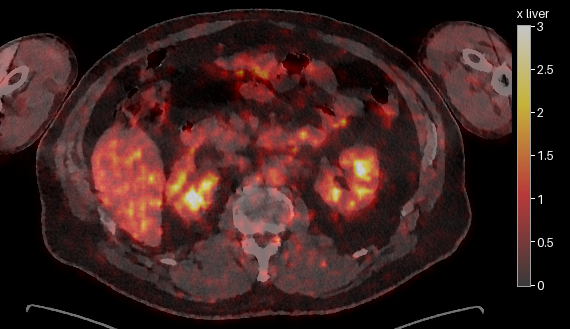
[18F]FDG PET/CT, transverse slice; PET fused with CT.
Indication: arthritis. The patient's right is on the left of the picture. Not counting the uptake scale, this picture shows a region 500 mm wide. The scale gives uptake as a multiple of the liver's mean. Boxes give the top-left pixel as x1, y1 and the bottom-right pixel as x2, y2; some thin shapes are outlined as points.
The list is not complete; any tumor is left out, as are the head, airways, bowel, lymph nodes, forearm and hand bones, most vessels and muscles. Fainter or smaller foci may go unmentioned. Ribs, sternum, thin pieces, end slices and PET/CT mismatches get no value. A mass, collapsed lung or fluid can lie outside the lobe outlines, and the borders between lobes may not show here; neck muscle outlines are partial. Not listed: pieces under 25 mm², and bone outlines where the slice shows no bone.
Abdomen.
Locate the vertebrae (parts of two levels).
At x1=243 y1=186 x2=250 y2=191 and x1=284 y1=196 x2=291 y2=205 and x1=234 y1=210 x2=285 y2=234 and x1=243 y1=238 x2=253 y2=249 and x1=248 y1=241 x2=276 y2=280.
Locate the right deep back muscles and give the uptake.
At x1=175 y1=252 x2=256 y2=297; mean uptake 0.2 times the liver's.
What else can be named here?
Left psoas: x1=294 y1=203 x2=307 y2=232; mean uptake 0.3 times the liver's
Right psoas: x1=220 y1=210 x2=233 y2=232
Left kidney: x1=316 y1=143 x2=378 y2=211; mean uptake 1.4 times the liver's
Left ribs: x1=401 y1=206 x2=410 y2=215 and x1=352 y1=249 x2=367 y2=257
Inferior vena cava: x1=226 y1=154 x2=248 y2=167
Left deep back muscles: x1=271 y1=246 x2=350 y2=292; mean uptake 0.3 times the liver's
Liver: x1=90 y1=126 x2=162 y2=245; here 1.0 times the whole liver's mean
Right ribs: x1=98 y1=210 x2=114 y2=234 and x1=161 y1=258 x2=176 y2=265
Aorta: x1=264 y1=162 x2=287 y2=184; mean uptake 1.0 times the liver's
Pancreas: x1=204 y1=119 x2=248 y2=151; mean uptake 0.5 times the liver's
Right kidney: x1=164 y1=154 x2=218 y2=217; mean uptake 1.6 times the liver's
Increased uptake in or close to the left kidney lies at x1=332 y1=188 x2=339 y2=200, x1=354 y1=160 x2=368 y2=178 and x1=358 y1=189 x2=368 y2=195; highest among them: peak above 3 times the liver's mean, the top of the scale. Increased uptake in or close to the right kidney lies at x1=172 y1=176 x2=184 y2=190 and x1=184 y1=181 x2=211 y2=209; highest among them: peak above 3 times the liver's mean, the top of the scale.